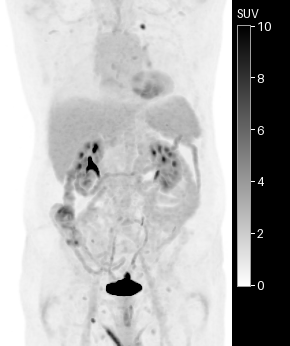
MIP of an FDG PET scan, seen from the front, from the shoulders to the upper thighs; darker means more uptake.
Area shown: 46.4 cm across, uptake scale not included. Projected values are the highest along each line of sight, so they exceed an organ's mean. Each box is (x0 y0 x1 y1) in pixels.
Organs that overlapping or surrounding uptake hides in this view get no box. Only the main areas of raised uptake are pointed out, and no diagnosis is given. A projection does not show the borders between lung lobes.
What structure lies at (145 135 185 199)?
Left kidney, peak SUV 9.2 in this picture.
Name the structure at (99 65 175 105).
Heart, peak SUV 5.4 in this picture.
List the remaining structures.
Spleen: (142 97 201 144); projected value about SUV 2.6
Right kidney: (70 135 106 200); peak above SUV 10, the top of the scale
Urinary bladder: (105 276 143 297); peak above SUV 10, the top of the scale
Liver: (47 95 151 196); projected value about SUV 2.6
Focal uptake in the region below the hip bones, right of the midline, at (105 328 123 345): peak SUV 8.4 in this picture. Focal uptake in the left lung field, in or next to the left upper lobe, at (139 23 146 28): peak SUV 7.7 in this picture. Focal uptake over the liver, at (68 170 76 182): peak SUV 5.6 in this picture.
Further increased uptake at (56 205 74 221), (61 223 75 233), (123 271 131 278), (123 311 128 321) and (72 239 79 245) (highest among them: peak above SUV 10, the top of the scale) lies outside the named organs, though on this projection it may overlap them. There is also increased uptake at (76 171 78 179) on this projection (peak SUV 4.8 in this picture).